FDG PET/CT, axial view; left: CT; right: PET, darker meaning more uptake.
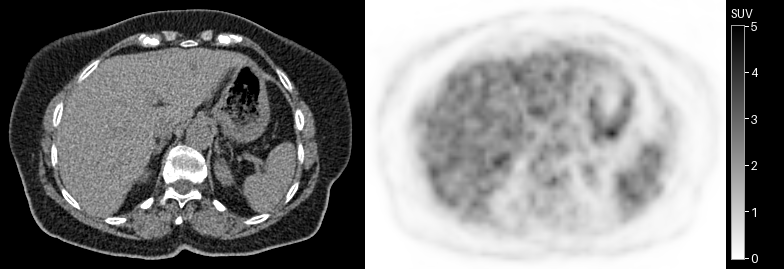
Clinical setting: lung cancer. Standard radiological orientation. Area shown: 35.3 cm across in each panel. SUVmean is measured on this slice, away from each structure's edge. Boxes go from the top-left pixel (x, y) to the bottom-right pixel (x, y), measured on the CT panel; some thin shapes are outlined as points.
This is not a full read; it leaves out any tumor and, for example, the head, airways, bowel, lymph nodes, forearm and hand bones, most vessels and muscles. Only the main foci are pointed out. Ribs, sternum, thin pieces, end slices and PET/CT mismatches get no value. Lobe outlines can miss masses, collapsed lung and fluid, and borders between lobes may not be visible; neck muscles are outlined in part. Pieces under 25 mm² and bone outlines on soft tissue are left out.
The slice passes through the abdomen.
| Structure | Location | Uptake |
|---|---|---|
| right adrenal gland | (153, 138) to (166, 154) | - |
| left kidney | (213, 158) to (232, 185) | - |
| right kidney | (140, 171) to (151, 182) | - |
| liver | (56, 48) to (245, 216) | SUVmean about 2.2 |
| spleen | (243, 142) to (296, 211) | SUVmean about 2.2 |
| stomach | (213, 62) to (269, 142) | SUVmean about 1.8; within 1 cm of its outline or inside it: peak SUV 4.4 in this picture |
| aorta | (186, 120) to (212, 148) | SUVmean about 1.6 |
| inferior vena cava | (153, 122) to (174, 137) | SUVmean about 1.8 |
| portal and splenic vein | (243, 152) to (262, 170) and (149, 95) to (156, 104) | - |
| left deep back muscles | (186, 203) to (237, 236) | SUVmean about 0.9 |
| right deep back muscles | (130, 203) to (176, 234) | SUVmean about 1.0 |
| vertebrae (parts of two levels) | (169, 146) to (203, 162) and (163, 165) to (205, 182) and (163, 191) to (200, 207) | - |
| right ribs | (81, 60) to (99, 77) and (53, 103) to (62, 125) and (52, 145) to (55, 164) and (63, 189) to (79, 208) and (141, 199) to (151, 208) and (106, 217) to (123, 224) | - |
| left ribs | (277, 69) to (289, 88) and (295, 109) to (303, 128) and (298, 145) to (303, 161) and (286, 183) to (297, 202) and (214, 201) to (225, 210) and (246, 214) to (268, 224) | - |